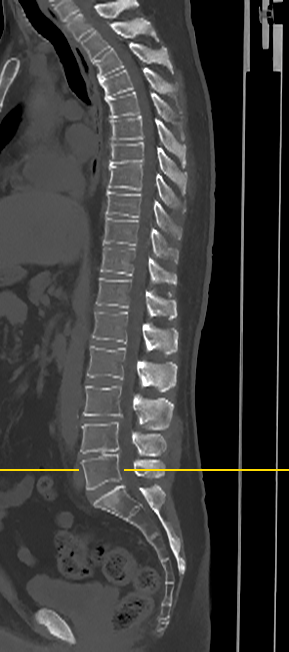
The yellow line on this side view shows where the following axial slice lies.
The line crosses the L5 vertebral body.
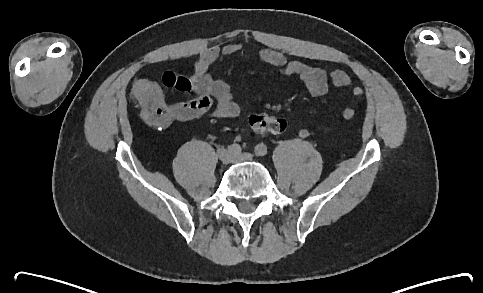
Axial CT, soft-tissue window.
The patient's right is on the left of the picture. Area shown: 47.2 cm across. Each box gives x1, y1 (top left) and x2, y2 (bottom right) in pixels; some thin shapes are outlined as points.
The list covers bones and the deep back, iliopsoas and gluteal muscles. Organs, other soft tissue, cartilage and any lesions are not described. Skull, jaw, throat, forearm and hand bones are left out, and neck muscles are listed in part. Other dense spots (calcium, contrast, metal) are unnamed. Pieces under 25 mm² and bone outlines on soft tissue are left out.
Anatomy:
L5 vertebra: outline 244,163 260,164 276,189 289,200 276,202 266,192 250,199 230,194 221,197 244,215 255,212 267,201 273,210 269,216 259,217 250,227 247,245 242,245 245,232 237,220 229,214 219,219 224,208 221,200 214,205 201,205 215,194 231,166
Left ilium: outline 371,138 378,140 381,159 351,177 321,206 313,220 312,231 303,243 299,243 296,226 302,201 338,186 357,168
Right ilium: outline 119,140 126,141 135,169 148,183 186,204 195,227 192,242 187,243 179,232 167,204 115,159 113,155
Left deep back muscles: x1=253 y1=221 x2=294 y2=260
Right deep back muscles: x1=197 y1=219 x2=240 y2=261
Left gluteus medius: outline 370,165 376,165 377,174 365,197 336,220 318,224 318,215 324,205
Right gluteus medius: outline 118,168 125,170 165,205 172,219 171,226 166,226 129,194 118,178
Left psoas: x1=273 y1=141 x2=319 y2=191
Left iliopsoas: x1=312 y1=167 x2=345 y2=194
Right psoas: x1=175 y1=142 x2=216 y2=195
Right iliacus: outline 138,164 150,172 165,176 176,187 179,194 172,194 150,183 141,174